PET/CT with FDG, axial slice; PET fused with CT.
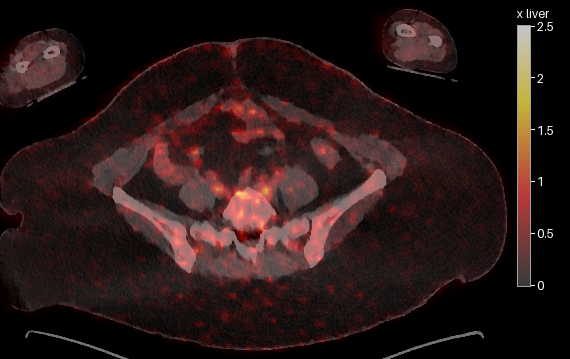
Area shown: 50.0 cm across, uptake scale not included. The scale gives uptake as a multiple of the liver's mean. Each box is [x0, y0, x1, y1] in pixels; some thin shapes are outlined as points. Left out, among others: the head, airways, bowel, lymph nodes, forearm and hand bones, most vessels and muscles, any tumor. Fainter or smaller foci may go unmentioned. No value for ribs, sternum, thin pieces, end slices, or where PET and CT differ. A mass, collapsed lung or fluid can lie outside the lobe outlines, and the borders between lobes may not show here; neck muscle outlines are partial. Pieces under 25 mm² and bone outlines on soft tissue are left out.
The slice passes through the pelvis.
| Structure | Location | Uptake |
|---|---|---|
| left iliac artery | [273, 172, 279, 182] | - |
| right iliac artery | [207, 169, 216, 179] | - |
| left iliac vein | [255, 180, 277, 199] | about 1.0 x liver |
| right iliac vein | [218, 182, 225, 198] | - |
| left paraspinal muscles | [257, 248, 300, 276] | about 0.2 x liver |
| right paraspinal muscles | [200, 248, 247, 276] | about 0.2 x liver |
| left gluteus medius | outline 371,193 380,194 379,204 339,244 329,246 329,234 338,219 | about 0.3 x liver |
| right gluteus medius | outline 118,207 131,210 153,223 170,243 171,252 164,252 132,227 117,212 | about 0.1 x liver |
| left psoas muscle | [278, 170, 316, 206] | about 0.2 x liver |
| left iliopsoas muscle | [314, 203, 330, 213] | - |
| right psoas muscle | [180, 177, 219, 207] | about 0.2 x liver |
| right iliacus muscle | [151, 203, 180, 218] | - |
| left iliac bone | outline 376,169 383,170 386,185 356,201 332,224 324,239 323,257 314,266 308,266 304,247 312,235 313,219 363,186 | about 0.5 x liver |
| right iliac bone | outline 113,187 119,187 161,218 182,225 186,243 195,256 191,271 184,271 176,263 172,245 151,221 113,201 | about 0.5 x liver |
| sacrum | outline 302,218 309,222 307,232 290,238 286,243 278,240 270,244 265,240 254,261 242,257 232,243 221,246 216,240 210,244 190,235 190,227 198,222 211,225 218,232 231,230 239,244 255,248 265,230 280,229 287,222 and [235, 224, 243, 228] | about 0.5 x liver |
| vertebra | [222, 189, 275, 224] | about 0.7 x liver |